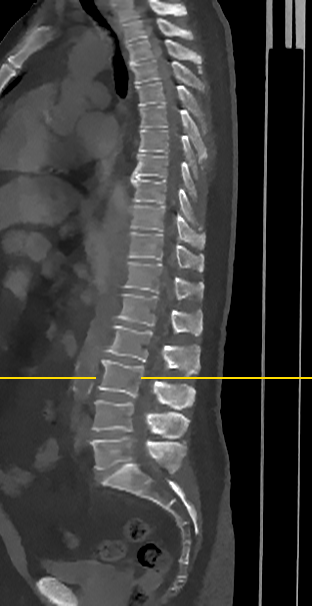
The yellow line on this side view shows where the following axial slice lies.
Level: L3.
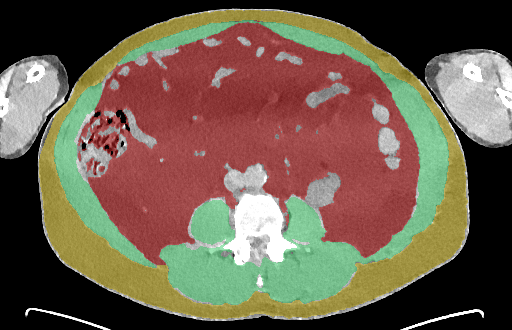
CT, axial slice, soft-tissue window, with three tissues tinted.
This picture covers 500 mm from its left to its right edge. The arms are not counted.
Body composition at L3:
Green: skeletal muscle, 226 cm²
Red: visceral fat, 464 cm²
Yellow: subcutaneous fat, 207 cm²